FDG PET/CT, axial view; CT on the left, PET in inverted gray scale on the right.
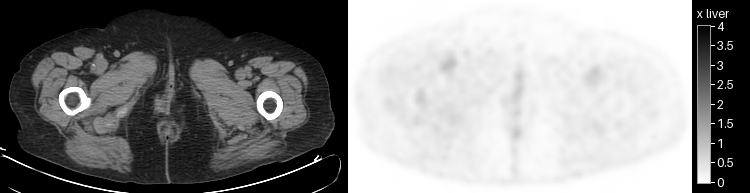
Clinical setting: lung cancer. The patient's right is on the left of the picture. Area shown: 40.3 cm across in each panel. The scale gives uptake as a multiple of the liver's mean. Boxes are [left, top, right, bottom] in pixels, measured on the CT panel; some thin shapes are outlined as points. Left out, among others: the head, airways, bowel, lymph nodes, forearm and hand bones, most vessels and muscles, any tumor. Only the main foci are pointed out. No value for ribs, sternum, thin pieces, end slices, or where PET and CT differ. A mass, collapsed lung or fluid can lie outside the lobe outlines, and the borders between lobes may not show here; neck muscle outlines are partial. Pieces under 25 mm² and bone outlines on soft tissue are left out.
Level of the upper thighs, below the pelvic bones.
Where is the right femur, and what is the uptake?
At [59, 86, 90, 115]; mean uptake 0.5 times the liver's.
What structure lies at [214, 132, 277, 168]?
Left gluteus maximus, mean uptake 0.3 times the liver's.
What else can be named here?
Right gluteus maximus: [67, 128, 129, 169]; mean uptake 0.3 times the liver's
Left femur: [257, 91, 282, 119]; mean uptake 0.2 times the liver's